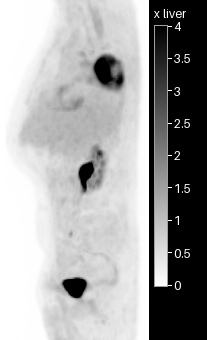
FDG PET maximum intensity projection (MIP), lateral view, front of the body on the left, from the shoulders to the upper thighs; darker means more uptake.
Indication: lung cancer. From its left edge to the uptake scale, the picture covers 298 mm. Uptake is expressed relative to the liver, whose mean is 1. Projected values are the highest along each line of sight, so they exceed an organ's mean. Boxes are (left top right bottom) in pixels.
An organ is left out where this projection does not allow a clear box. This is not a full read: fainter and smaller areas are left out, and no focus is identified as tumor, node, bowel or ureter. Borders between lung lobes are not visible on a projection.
Organs that stand out:
- Heart: (32 74 94 115); up to 2.0 x liver
- Liver: (20 97 123 163); around 1.1 on the scale as projected
- Bladder: (58 274 89 300); peak above the display maximum of 4 x liver
- Kidney region: (75 137 114 198); peak above the display maximum of 4 x liver
Increased uptake at the level of the chest covers (80 53 125 92) (peak above the display maximum of 4 x liver).